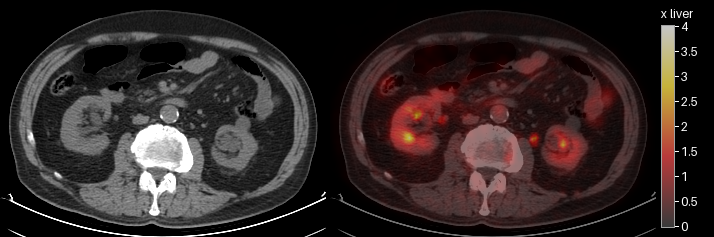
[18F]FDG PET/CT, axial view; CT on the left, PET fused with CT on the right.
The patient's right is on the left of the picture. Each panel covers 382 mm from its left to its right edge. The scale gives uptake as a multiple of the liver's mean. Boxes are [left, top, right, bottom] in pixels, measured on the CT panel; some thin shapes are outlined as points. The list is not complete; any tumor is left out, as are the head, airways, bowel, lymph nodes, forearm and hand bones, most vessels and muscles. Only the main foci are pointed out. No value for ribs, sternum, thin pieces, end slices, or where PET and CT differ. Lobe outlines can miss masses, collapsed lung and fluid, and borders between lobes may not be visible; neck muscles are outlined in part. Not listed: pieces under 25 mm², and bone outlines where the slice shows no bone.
The slice passes through the abdomen.
[{"structure": "left kidney", "location": "[212, 126, 256, 169]", "uptake": "mean uptake 1.0 times the liver's"}, {"structure": "right kidney", "location": "[61, 96, 110, 154]", "uptake": "mean uptake 1.3 times the liver's"}, {"structure": "pancreas", "location": "[144, 91, 151, 94]"}, {"structure": "aorta", "location": "[160, 105, 178, 122]", "uptake": "mean uptake 0.7 times the liver's"}, {"structure": "inferior vena cava", "location": "[133, 114, 149, 123]"}, {"structure": "left deep back muscles", "location": "[161, 186, 221, 216]", "uptake": "mean uptake 0.3 times the liver's"}, {"structure": "right deep back muscles", "location": "[84, 183, 148, 214]", "uptake": "mean uptake 0.3 times the liver's"}, {"structure": "left psoas", "location": "[191, 141, 201, 177]"}, {"structure": "right psoas", "location": "[115, 136, 129, 172]", "uptake": "mean uptake 0.3 times the liver's"}, {"structure": "vertebrae (parts of two levels)", "location": "[131, 125, 183, 168] and [139, 172, 149, 188] and [165, 173, 175, 191] and outline 147,178 153,180 156,188 165,179 169,182 169,190 166,189 155,197 157,214 150,213 154,196 145,189"}, {"structure": "right ribs", "location": "[28, 133, 33, 142] and [55, 173, 60, 178]"}]
Increased uptake in or close to the left kidney lies at [231, 141, 234, 146]; peak uptake 2.5 times the liver's mean. Increased uptake in or close to the right kidney lies at [73, 132, 83, 142] and [84, 112, 90, 118]; brightest of these: peak uptake 3.4 times the liver's mean.